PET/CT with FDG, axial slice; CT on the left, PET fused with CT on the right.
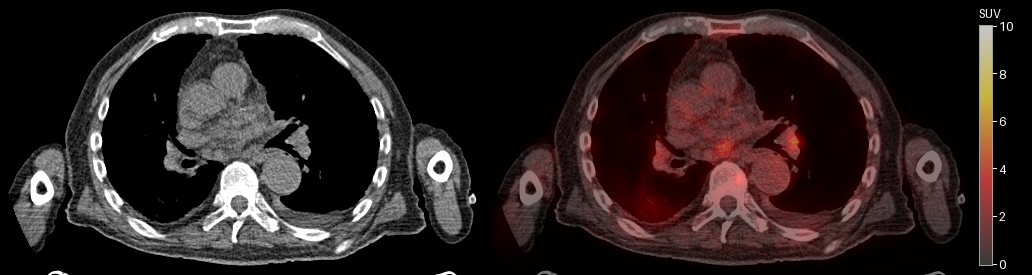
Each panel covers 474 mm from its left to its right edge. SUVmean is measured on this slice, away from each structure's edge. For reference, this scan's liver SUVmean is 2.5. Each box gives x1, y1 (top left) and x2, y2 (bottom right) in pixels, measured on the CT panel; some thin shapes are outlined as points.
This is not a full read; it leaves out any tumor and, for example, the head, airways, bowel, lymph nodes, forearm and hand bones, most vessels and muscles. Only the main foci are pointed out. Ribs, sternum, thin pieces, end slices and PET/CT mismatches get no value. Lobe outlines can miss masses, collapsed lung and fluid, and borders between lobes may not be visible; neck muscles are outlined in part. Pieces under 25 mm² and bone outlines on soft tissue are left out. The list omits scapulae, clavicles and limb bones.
Chest.
Left lower lobe, x1=276 y1=141 x2=377 y2=226, SUVmean 0.6, well below the liver. Right lower lobe, x1=104 y1=148 x2=221 y2=224, SUVmean 0.9, well below the liver. Right middle lobe x1=102 y1=104 x2=175 y2=152: SUVmean 0.7, well below the liver. Left upper lobe, x1=239 y1=34 x2=378 y2=150, SUVmean 0.4, well below the liver. Right upper lobe, x1=107 y1=34 x2=209 y2=115, SUVmean 0.5, well below the liver. The left atrium is at x1=210 y1=115 x2=243 y2=141. Right atrium at x1=176 y1=87 x2=185 y2=112. The aorta is at x1=262 y1=153 x2=300 y2=195 and x1=187 y1=82 x2=225 y2=115, SUVmean 1.8, below the liver. Main pulmonary artery, x1=215 y1=64 x2=248 y2=95, SUVmean 1.3, below the liver. Pulmonary artery, x1=299 y1=133 x2=309 y2=154, overlapped by the focus. Left deep back muscles x1=241 y1=222 x2=285 y2=246: SUVmean 0.8. The right deep back muscles are at x1=187 y1=221 x2=231 y2=244, SUVmean 0.9. Sternum: x1=216 y1=19 x2=257 y2=33. Vertebrae (parts of two levels) outline 233,162 248,165 254,173 257,181 254,206 269,219 274,231 262,226 251,214 242,215 249,206 249,199 241,194 233,195 229,201 234,215 227,215 209,229 204,229 202,224 207,216 226,203 221,194 221,176 and x1=233 y1=221 x2=241 y2=240: SUVmean 1.5. Right ribs at x1=142 y1=30 x2=169 y2=47 and x1=133 y1=50 x2=143 y2=60 and x1=99 y1=99 x2=108 y2=120 and x1=92 y1=133 x2=101 y2=150 and x1=95 y1=159 x2=106 y2=181 and x1=105 y1=191 x2=123 y2=212 and x1=214 y1=195 x2=221 y2=206 and x1=130 y1=219 x2=164 y2=237. The left ribs are at outline 308,26 320,34 320,37 348,66 336,60 323,47 315,43 308,35 and x1=372 y1=99 x2=383 y2=118 and x1=379 y1=136 x2=389 y2=152 and x1=373 y1=167 x2=385 y2=186 and x1=257 y1=195 x2=280 y2=228 and x1=352 y1=199 x2=369 y2=221 and x1=284 y1=222 x2=329 y2=240.
There is a focus of increased uptake in the pulmonary artery (peak SUV 5.1 in this picture), at x1=301 y1=137 x2=309 y2=147.